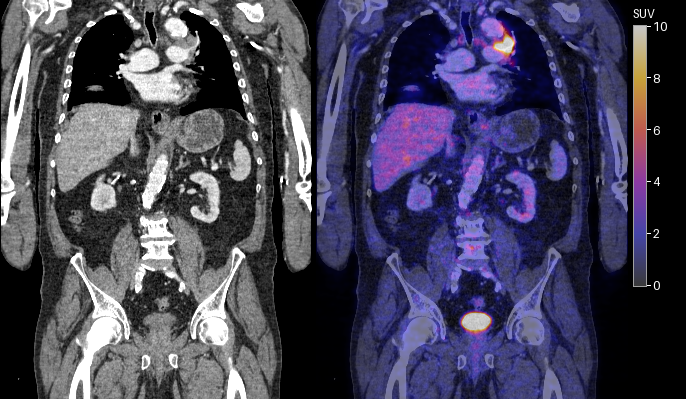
18F-FDG PET/CT, coronal reformat; CT on the left, PET fused with CT on the right.
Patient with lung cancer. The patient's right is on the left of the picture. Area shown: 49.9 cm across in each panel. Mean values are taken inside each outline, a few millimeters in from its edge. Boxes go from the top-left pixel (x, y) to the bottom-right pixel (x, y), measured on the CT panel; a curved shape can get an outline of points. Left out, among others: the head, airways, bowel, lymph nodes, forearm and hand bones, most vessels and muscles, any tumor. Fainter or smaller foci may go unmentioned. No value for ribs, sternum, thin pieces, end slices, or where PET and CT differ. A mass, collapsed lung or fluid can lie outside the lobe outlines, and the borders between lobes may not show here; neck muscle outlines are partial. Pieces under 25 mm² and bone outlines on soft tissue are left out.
The plane lies in the middle of the trunk.
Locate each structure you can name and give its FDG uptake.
Structures:
- Left adrenal gland: (175, 156) to (189, 170)
- Urinary bladder: (144, 313) to (174, 327); peak over SUV 10, where the scale ends
- Left kidney: (190, 171) to (218, 222); SUVmean about 2.8, below the liver
- Right kidney: (91, 176) to (114, 210); SUVmean about 2.2, below the liver
- Liver: (56, 103) to (135, 191); SUVmean about 3.4
- Left lower lobe: (180, 92) to (245, 118); SUVmean about 0.6, well below the liver
- Right lower lobe: (68, 78) to (128, 108); SUVmean about 0.6, well below the liver
- Right middle lobe: (72, 64) to (121, 82); SUVmean about 0.8, well below the liver
- Left upper lobe: (180, 11) to (241, 100); SUVmean about 0.7, well below the liver
- Right upper lobe: (73, 15) to (132, 65); SUVmean about 0.6, well below the liver
- Spleen: (230, 139) to (249, 180); SUVmean about 2.0, below the liver
- Stomach: (168, 109) to (223, 152); SUVmean about 1.1, well below the liver
- Left atrium: (136, 71) to (179, 101); SUVmean about 2.8, below the liver
- Aorta: (143, 154) to (167, 208) and (164, 18) to (185, 35); SUVmean about 2.7, below the liver
- Left iliac artery: (166, 272) to (173, 275)
- Right iliac artery: (135, 266) to (142, 292)
- Left iliac vein: (164, 263) to (174, 273) and (183, 284) to (189, 294)
- Right iliac vein: outline (138, 260) (140, 262) (138, 271) (135, 273) (135, 282) (133, 287) (130, 289) (129, 283) (132, 276) (135, 273) (136, 261)
- Inferior vena cava: (129, 133) to (139, 157) and (132, 111) to (139, 118)
- Portal and splenic vein: (211, 163) to (217, 170)
- Pulmonary artery: (127, 48) to (157, 70) and (167, 45) to (185, 62); SUVmean about 2.2, below the liver
- Left gluteus medius: (238, 261) to (262, 322); SUVmean about 1.1
- Right gluteus medius: (54, 268) to (76, 324); SUVmean about 1.1
- Left gluteus minimus: (227, 278) to (242, 325); SUVmean about 1.0
- Right gluteus minimus: (75, 278) to (91, 324); SUVmean about 1.0
- Left iliopsoas: (173, 220) to (231, 301) and (222, 351) to (229, 364) and (232, 336) to (235, 342); SUVmean about 1.3
- Right iliopsoas: (86, 228) to (135, 300); SUVmean about 1.3
- Left ilium and acetabulum: outline (233, 248) (238, 248) (245, 257) (242, 258) (229, 280) (223, 301) (225, 317) (220, 319) (211, 318) (205, 320) (203, 324) (197, 324) (195, 337) (191, 337) (190, 323) (197, 306) (211, 295) (230, 273); SUVmean about 1.3
- Left pubic bone: (168, 353) to (176, 367); SUVmean about 1.2
- Right ilium and acetabulum: outline (76, 253) (81, 254) (81, 265) (88, 279) (121, 306) (128, 323) (128, 337) (124, 337) (124, 329) (111, 320) (99, 320) (97, 322) (93, 317) (94, 302) (92, 297) (82, 276) (70, 262) (70, 259); SUVmean about 1.4
- Right inferior pubic (ischiopubic) ramus: (141, 355) to (149, 369)
- Left femur: (199, 317) to (228, 345) and (227, 357) to (245, 398); SUVmean about 0.8
- Right femur: outline (102, 317) (118, 321) (120, 337) (115, 343) (111, 341) (104, 344) (93, 353) (89, 366) (89, 398) (69, 398) (74, 372) (83, 357) (83, 346) (87, 333) (93, 321); SUVmean about 0.9
- Left humerus: (290, 106) to (310, 193); SUVmean about 1.0
- Right humerus: outline (27, 43) (29, 58) (25, 91) (9, 156) (9, 177) (13, 187) (8, 192) (2, 192) (1, 162) (4, 155) (10, 100) (16, 74) and (23, 0) to (48, 26); SUVmean about 0.7
- Left scapula: (236, 0) to (262, 22); SUVmean about 1.1
- Right scapula: (45, 0) to (70, 23); SUVmean about 1.4
- Vertebrae (parts of two levels): (141, 216) to (168, 236) and (141, 240) to (173, 259); SUVmean about 3.2
- Right ribs: (105, 10) to (115, 14) and (86, 21) to (95, 26) and (75, 36) to (81, 41) and (68, 51) to (74, 57) and (65, 66) to (71, 72) and (63, 79) to (70, 87) and (63, 93) to (67, 102) and (59, 113) to (64, 123) and (55, 133) to (59, 142) and (51, 160) to (53, 166) and (51, 189) to (54, 196)
- Left ribs: (190, 8) to (201, 13) and (210, 19) to (217, 24) and (223, 34) to (229, 40) and (230, 49) to (235, 55) and (233, 62) to (239, 70) and (238, 79) to (243, 86) and (242, 94) to (248, 103) and (247, 113) to (252, 122) and (252, 131) to (257, 140) and (258, 158) to (260, 163) and (256, 184) to (260, 191)
A focus of increased uptake lies in the chest, left of the midline, next to the left upper lobe and the pulmonary artery, at (176, 26) to (198, 57); peak over SUV 10, where the scale ends.